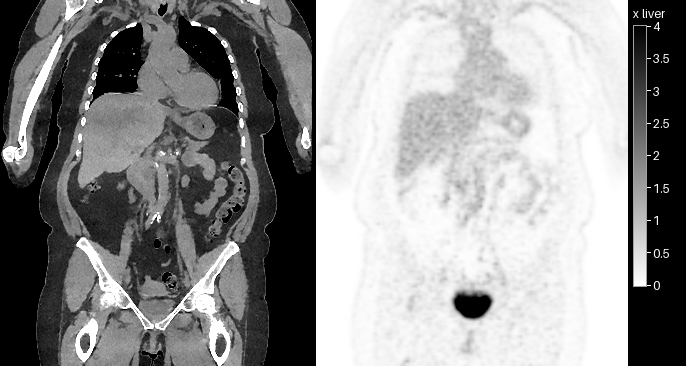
18F-FDG PET/CT, coronal reformat; CT on the left, PET in inverted gray scale on the right.
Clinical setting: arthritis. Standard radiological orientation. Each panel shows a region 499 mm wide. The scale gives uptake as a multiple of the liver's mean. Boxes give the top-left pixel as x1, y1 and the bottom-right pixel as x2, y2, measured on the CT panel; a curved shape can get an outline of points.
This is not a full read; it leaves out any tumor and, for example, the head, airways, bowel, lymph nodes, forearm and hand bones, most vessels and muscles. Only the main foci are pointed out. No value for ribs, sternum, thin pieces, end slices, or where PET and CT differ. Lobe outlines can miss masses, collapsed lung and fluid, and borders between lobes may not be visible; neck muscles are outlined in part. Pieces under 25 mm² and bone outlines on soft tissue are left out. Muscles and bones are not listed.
The plane lies in the middle of the trunk.
Structures:
- Bladder: x1=138 y1=300 x2=174 y2=319; peak above the display maximum of 4 x liver
- Right kidney: x1=118 y1=184 x2=123 y2=188
- Liver: x1=77 y1=91 x2=174 y2=188; mean uptake on this slice 1.0 times the whole liver's mean
- Lower lobe of the left lung: x1=219 y1=76 x2=237 y2=113; about 0.2 x liver
- Lower lobe of the right lung: outline 108,86 129,87 130,89 134,90 103,90 100,94 97,94 93,98 93,91
- Middle lobe of the right lung: x1=93 y1=61 x2=141 y2=90; about 0.2 x liver
- Upper lobe of the left lung: x1=179 y1=16 x2=232 y2=79; about 0.2 x liver
- Upper lobe of the right lung: x1=99 y1=22 x2=141 y2=60; about 0.2 x liver
- Pancreas: x1=184 y1=139 x2=207 y2=150 and x1=141 y1=151 x2=153 y2=171; about 0.5 x liver
- Stomach with its contents: x1=174 y1=111 x2=214 y2=138; about 0.9 x liver
- Left lobe of the thyroid: x1=168 y1=0 x2=174 y2=11
- Right lobe of the thyroid: x1=152 y1=1 x2=158 y2=11
- Heart muscle: outline 183,71 203,71 212,77 218,91 215,104 208,108 195,109 186,108 173,100 169,89 182,101 192,105 203,105 213,96 213,87 204,76 197,74 190,78 182,78 180,75; about 0.6 x liver
- Right atrium: x1=138 y1=62 x2=168 y2=96; about 0.9 x liver
- Left ventricle: x1=169 y1=75 x2=212 y2=104; about 0.9 x liver
- Aorta: x1=149 y1=29 x2=174 y2=79 and x1=155 y1=156 x2=167 y2=210; about 0.9 x liver
- Left common iliac artery: x1=157 y1=211 x2=161 y2=221
- Left external iliac artery: x1=185 y1=271 x2=187 y2=276
- Right common iliac artery: x1=145 y1=211 x2=157 y2=228
- Right external iliac artery: x1=124 y1=269 x2=128 y2=275
- Left external iliac vein: x1=183 y1=277 x2=189 y2=288
- Right external iliac vein: x1=124 y1=275 x2=129 y2=284
- IVC: x1=146 y1=167 x2=154 y2=210 and x1=142 y1=92 x2=158 y2=104
- Pulmonary trunk: x1=169 y1=47 x2=187 y2=71; about 1.0 x liver
On PET there is increased uptake at x1=136 y1=291 x2=175 y2=319, in or next to the bladder (peak above the display maximum of 4 x liver). The bladder's uptake reaches beyond its CT outline.